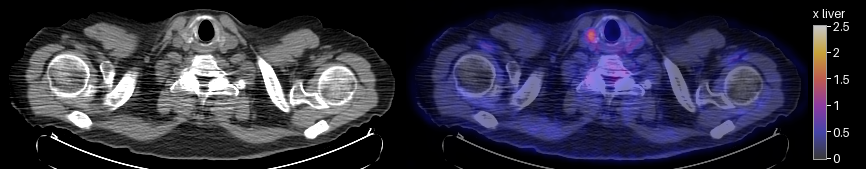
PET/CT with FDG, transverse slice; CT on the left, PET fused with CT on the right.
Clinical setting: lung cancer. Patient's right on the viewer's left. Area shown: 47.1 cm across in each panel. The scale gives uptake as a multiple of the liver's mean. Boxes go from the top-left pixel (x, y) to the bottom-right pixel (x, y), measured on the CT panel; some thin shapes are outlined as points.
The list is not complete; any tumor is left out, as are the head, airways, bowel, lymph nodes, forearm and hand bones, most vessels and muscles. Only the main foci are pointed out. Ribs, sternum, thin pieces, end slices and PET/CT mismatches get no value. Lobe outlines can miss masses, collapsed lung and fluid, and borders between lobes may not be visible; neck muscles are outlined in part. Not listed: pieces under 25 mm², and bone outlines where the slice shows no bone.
The slice passes through the thoracic inlet.
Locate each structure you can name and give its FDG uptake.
[{"structure": "left lobe of the thyroid", "location": "(220, 36) to (224, 46)"}, {"structure": "right lobe of the thyroid", "location": "(182, 31) to (187, 41)"}, {"structure": "left paraspinal muscles", "location": "(208, 96) to (232, 122)"}, {"structure": "right paraspinal muscles", "location": "(172, 91) to (194, 117)"}, {"structure": "left clavicle", "location": "outline (260, 61) (271, 68) (291, 107) (287, 111) (273, 101)"}, {"structure": "right clavicle", "location": "(104, 75) to (133, 108)"}, {"structure": "left humerus", "location": "(317, 66) to (354, 106)"}, {"structure": "right humerus", "location": "(48, 54) to (89, 98)"}, {"structure": "left scapula", "location": "(289, 84) to (327, 108) and (305, 120) to (328, 137)"}, {"structure": "right scapula", "location": "(68, 111) to (90, 127) and (102, 67) to (112, 83) and (80, 84) to (95, 96)"}, {"structure": "vertebrae (parts of three levels)", "location": "(197, 55) to (211, 58) and outline (196, 58) (211, 59) (215, 62) (215, 64) (221, 71) (225, 73) (234, 72) (223, 76) (207, 76) (195, 73) (193, 76) (197, 82) (198, 90) (201, 93) (205, 93) (208, 91) (210, 83) (212, 87) (216, 88) (212, 91) (212, 93) (208, 94) (204, 98) (203, 103) (201, 100) (204, 97) (196, 93) (191, 86) (194, 85) (196, 81) (193, 79) (189, 83) (182, 79) (178, 73) (183, 69) (189, 68) and (171, 79) to (195, 91) and (211, 79) to (238, 95)"}, {"structure": "left rib", "location": "(237, 81) to (243, 86)"}]